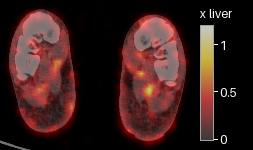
FDG PET/CT, axial slice; fused image.
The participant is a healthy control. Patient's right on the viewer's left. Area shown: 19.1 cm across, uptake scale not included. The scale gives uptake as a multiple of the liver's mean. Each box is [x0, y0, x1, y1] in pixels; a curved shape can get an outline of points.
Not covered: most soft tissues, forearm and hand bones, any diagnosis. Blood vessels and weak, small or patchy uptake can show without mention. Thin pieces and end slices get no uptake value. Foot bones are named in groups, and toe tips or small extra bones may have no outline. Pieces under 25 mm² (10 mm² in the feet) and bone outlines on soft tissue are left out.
Ankle or foot level.
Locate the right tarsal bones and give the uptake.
At [15, 12, 59, 80]; mean uptake 0.1 times the liver's.
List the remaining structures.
Left tarsal bones: [134, 18, 178, 86]; mean uptake 0.1 times the liver's